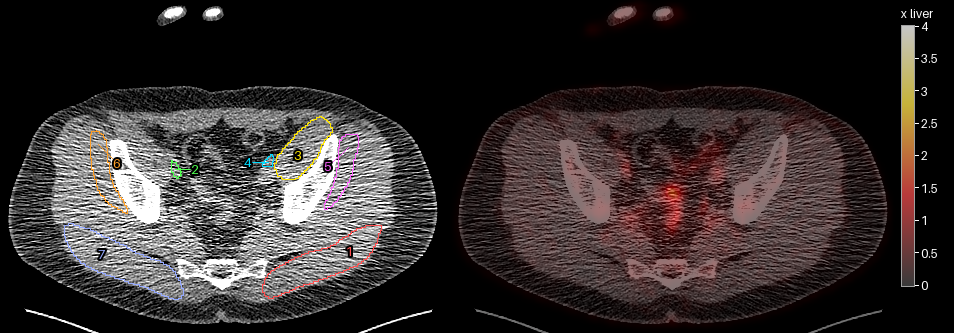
[18F]FDG PET/CT, axial view; left: CT; right: fused PET/CT.
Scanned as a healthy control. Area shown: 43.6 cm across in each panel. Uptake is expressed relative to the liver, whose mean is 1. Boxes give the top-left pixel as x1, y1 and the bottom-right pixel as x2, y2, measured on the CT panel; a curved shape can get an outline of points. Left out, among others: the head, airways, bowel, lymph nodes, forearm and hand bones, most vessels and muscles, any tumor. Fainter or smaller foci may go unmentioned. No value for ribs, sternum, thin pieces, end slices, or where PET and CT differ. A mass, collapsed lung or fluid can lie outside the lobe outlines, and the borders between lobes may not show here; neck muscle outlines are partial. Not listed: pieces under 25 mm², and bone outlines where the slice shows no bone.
The slice passes through the pelvis.
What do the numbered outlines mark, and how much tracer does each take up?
1: left gluteus maximus, mean uptake 0.2 times the liver's
2: right external iliac vein
3: left iliopsoas, mean uptake 0.2 times the liver's
4: left external iliac artery
5: left gluteus minimus, mean uptake 0.2 times the liver's
6: right gluteus minimus, mean uptake 0.2 times the liver's
7: right gluteus maximus, mean uptake 0.2 times the liver's
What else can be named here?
Right external iliac artery: x1=165 y1=148 x2=176 y2=161
Left external iliac vein: x1=257 y1=167 x2=273 y2=186
Left gluteus medius: x1=310 y1=133 x2=389 y2=241; mean uptake 0.2 times the liver's
Right gluteus medius: x1=54 y1=131 x2=104 y2=227; mean uptake 0.2 times the liver's
Right iliopsoas: x1=114 y1=117 x2=167 y2=181; mean uptake 0.2 times the liver's
Left ilium: x1=282 y1=133 x2=337 y2=224; mean uptake 0.3 times the liver's
Right ilium: x1=110 y1=139 x2=160 y2=224; mean uptake 0.3 times the liver's
Sacrum: x1=176 y1=259 x2=267 y2=289; mean uptake 0.4 times the liver's